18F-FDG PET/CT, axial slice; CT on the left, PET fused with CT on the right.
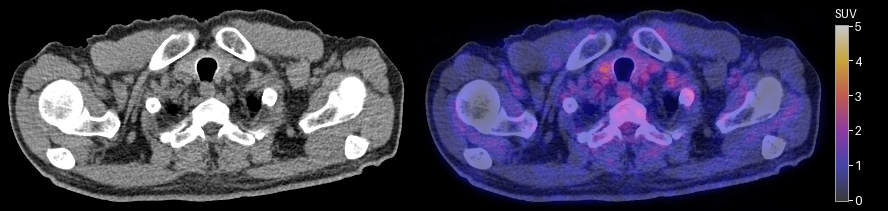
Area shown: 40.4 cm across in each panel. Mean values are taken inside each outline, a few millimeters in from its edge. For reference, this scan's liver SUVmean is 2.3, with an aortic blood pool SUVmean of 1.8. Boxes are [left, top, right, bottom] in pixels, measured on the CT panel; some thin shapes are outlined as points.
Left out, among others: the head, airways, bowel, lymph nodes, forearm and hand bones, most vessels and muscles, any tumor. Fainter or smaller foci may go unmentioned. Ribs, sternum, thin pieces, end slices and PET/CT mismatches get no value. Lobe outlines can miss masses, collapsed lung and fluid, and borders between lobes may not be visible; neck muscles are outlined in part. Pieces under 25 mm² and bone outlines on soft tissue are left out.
Lower neck and top of the chest.
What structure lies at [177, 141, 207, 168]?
Right deep back muscles, SUVmean 1.1.
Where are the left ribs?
At [262, 89, 276, 105] and [253, 129, 264, 137].
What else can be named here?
Left scapula: [300, 92, 360, 132] and [345, 135, 368, 158]; SUVmean 0.8
Vertebrae (parts of two levels): [192, 98, 228, 122] and [171, 120, 202, 146] and [219, 120, 253, 143]; SUVmean 1.8
Left thyroid lobe: [206, 52, 230, 80]
Right clavicle: [148, 34, 194, 71]; SUVmean 0.9
Left humerus: [333, 76, 366, 109]; SUVmean 0.5
Right ribs: [146, 99, 160, 113] and [160, 117, 190, 140]
Left deep back muscles: [219, 141, 247, 168]; SUVmean 1.2
Right humerus: [39, 79, 84, 130]; SUVmean 0.5
Right thyroid lobe: [180, 51, 205, 78]
Right scapula: [63, 108, 119, 137] and [47, 148, 74, 168]; SUVmean 0.9
Left clavicle: [217, 28, 256, 61]; SUVmean 0.9